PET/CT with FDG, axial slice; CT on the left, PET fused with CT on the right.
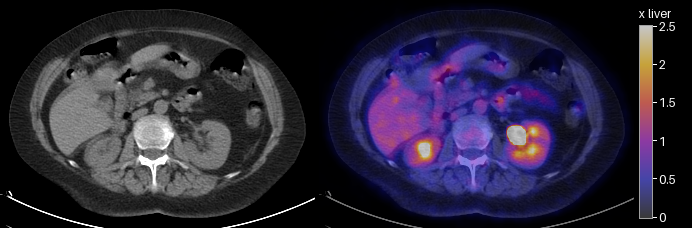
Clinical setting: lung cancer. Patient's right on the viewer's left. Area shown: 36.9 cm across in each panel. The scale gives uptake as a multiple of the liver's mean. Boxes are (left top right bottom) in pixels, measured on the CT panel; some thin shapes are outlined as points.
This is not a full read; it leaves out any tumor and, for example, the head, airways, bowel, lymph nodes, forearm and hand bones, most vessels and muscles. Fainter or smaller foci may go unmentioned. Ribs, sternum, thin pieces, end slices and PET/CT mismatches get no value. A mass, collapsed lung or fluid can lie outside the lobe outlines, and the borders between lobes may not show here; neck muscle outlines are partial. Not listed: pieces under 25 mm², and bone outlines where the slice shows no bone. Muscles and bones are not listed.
Abdomen.
The gallbladder is at (94 97 109 110). Left kidney, (183 120 230 168), mean uptake 1.4 times the liver's. The right kidney is at (85 137 120 165), mean uptake 2.1 times the liver's. Liver, (49 67 116 154) and (131 44 168 63), here 1.0 times the whole liver's mean. Pancreas, (127 88 154 105), mean uptake 0.7 times the liver's. The stomach is at (132 50 199 78), mean uptake 0.6 times the liver's. Aorta: (154 99 167 114). The inferior vena cava is at (132 108 147 118).
Increased uptake in or close to the left kidney lies at (188 125 207 145), (208 146 216 153) and (211 128 217 134); brightest of these: peak over 2.5 x liver, where the scale ends. On PET there is increased uptake at (99 142 111 158), in or next to the right kidney (peak over 2.5 x liver, where the scale ends).